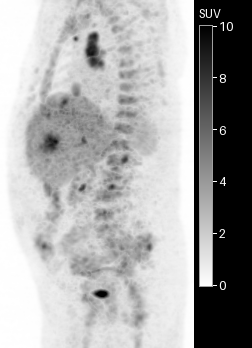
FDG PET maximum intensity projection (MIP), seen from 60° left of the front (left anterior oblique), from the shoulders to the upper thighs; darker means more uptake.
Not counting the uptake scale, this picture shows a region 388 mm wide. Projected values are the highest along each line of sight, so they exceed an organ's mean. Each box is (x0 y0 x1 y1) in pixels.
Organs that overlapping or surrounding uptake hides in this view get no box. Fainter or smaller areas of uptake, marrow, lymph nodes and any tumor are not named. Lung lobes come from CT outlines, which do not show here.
The liver is at (23 92 123 194), around SUV 3.7 as projected. Spleen (116 104 158 155): around SUV 2.7 as projected. Left kidney (97 140 137 197): SUV up to 7.9 here. The right kidney is at (63 157 104 209), SUV up to 4.7 here. Bladder (82 286 113 300): peak above the display maximum of SUV 10.
There is a focus of increased uptake over the liver (SUV up to 9.5 here), at (38 131 64 154). Increased uptake in the chest, right of the midline covers (84 31 99 59) (SUV up to 9.3 here). A focus of increased uptake lies in the chest, right of the midline, at (86 50 105 69); SUV up to 8.4 here. Focal uptake over the liver, at (57 98 68 110): SUV up to 7.6 here. There is a focus of increased uptake in the chest, near the midline (SUV up to 7.5 here), at (72 35 79 41). A focus of increased uptake lies over the liver, at (78 135 86 146); SUV up to 7.1 here.
Further increased uptake at (43 182 51 195) and (40 242 49 249) (brightest of these: SUV up to 6.6 here) lies outside the named organs, though on this projection it may overlap them. There is also increased uptake at (77 184 86 192) and (52 193 58 203) on this projection (brightest of these: SUV up to 7.6 here).